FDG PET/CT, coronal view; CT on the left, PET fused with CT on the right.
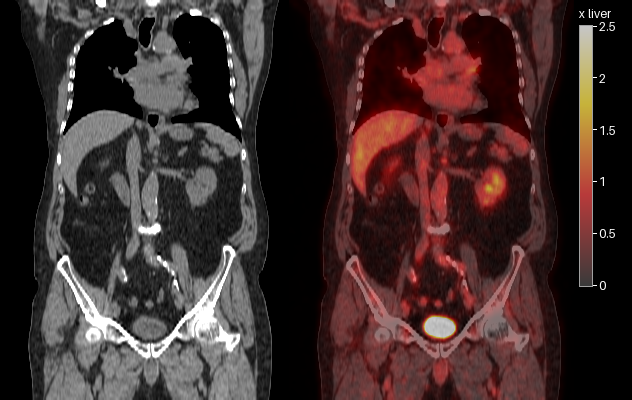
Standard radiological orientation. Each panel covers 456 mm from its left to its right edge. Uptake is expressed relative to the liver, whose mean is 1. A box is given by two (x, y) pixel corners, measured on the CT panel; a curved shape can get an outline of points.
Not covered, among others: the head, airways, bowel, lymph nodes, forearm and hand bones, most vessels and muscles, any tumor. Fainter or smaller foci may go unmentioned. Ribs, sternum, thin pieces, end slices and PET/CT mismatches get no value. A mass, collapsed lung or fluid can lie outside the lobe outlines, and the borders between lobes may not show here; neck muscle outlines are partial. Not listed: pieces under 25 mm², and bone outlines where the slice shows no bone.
The plane lies in the middle of the trunk.
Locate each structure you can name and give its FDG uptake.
| Structure | Location | Uptake |
|---|---|---|
| urinary bladder | (133, 316)-(165, 340) | peak over 2.5 x liver, where the scale ends |
| left kidney | (185, 166)-(215, 205) | mean uptake 1.1 times the liver's |
| liver | (62, 109)-(133, 193) and (136, 122)-(141, 127) | mean uptake on this slice 1.1 times the whole liver's mean |
| left lower lobe | outline (216, 84) (223, 84) (224, 87) (228, 87) (228, 99) (230, 100) (231, 115) (235, 119) (240, 134) (240, 140) (240, 137) (236, 136) (235, 133) (232, 133) (231, 130) (225, 130) (224, 127) (220, 127) (219, 124) (214, 124) (213, 121) (172, 121) (172, 119) (178, 119) (179, 116) (188, 116) (189, 112) (194, 112) (195, 109) (200, 109) (201, 100) (199, 99) (199, 94) (204, 90) (204, 87) (215, 87) | mean uptake 0.2 times the liver's |
| right lower lobe | (64, 69)-(140, 130) | mean uptake 0.3 times the liver's |
| right middle lobe | (89, 62)-(130, 93) | mean uptake 0.5 times the liver's |
| left upper lobe | (173, 16)-(228, 96) | mean uptake 0.2 times the liver's |
| right upper lobe | (77, 22)-(136, 71) | mean uptake 0.2 times the liver's |
| pancreas | (201, 150)-(221, 161) | mean uptake 0.6 times the liver's |
| spleen | (196, 122)-(238, 155) | mean uptake 0.6 times the liver's |
| stomach | (166, 125)-(192, 140) | mean uptake 0.5 times the liver's |
| myocardium | (182, 97)-(193, 108) | - |
| left atrium | (136, 78)-(181, 111) | mean uptake 0.8 times the liver's |
| aorta | (141, 172)-(158, 221) and (152, 37)-(175, 52) | mean uptake 0.8 times the liver's |
| left iliac artery | outline (155, 256) (160, 256) (160, 258) (161, 259) (165, 259) (165, 261) (166, 262) (171, 262) (171, 265) (172, 266) (173, 266) (173, 271) (174, 272) (175, 277) (176, 278) (176, 283) (177, 284) (177, 286) (178, 287) (178, 293) (179, 294) (181, 294) (181, 296) (182, 297) (182, 302) (182, 300) (181, 299) (179, 299) (179, 297) (178, 296) (177, 296) (177, 294) (176, 293) (173, 293) (173, 291) (172, 290) (172, 284) (173, 283) (173, 281) (174, 280) (174, 275) (173, 274) (171, 274) (171, 272) (170, 271) (168, 271) (168, 269) (167, 268) (165, 268) (165, 266) (164, 265) (163, 265) (163, 262) (162, 261) (157, 261) (157, 259) (156, 258) (155, 258) | - |
| right iliac artery | (118, 266)-(126, 280) | - |
| right external iliac artery | (111, 303)-(116, 308) | - |
| left iliac vein | (145, 250)-(157, 268) and (175, 297)-(181, 308) | - |
| right iliac vein | (127, 234)-(137, 258) | - |
| right external iliac or femoral vein | (114, 306)-(119, 318) | - |
| inferior vena cava | (126, 134)-(140, 224) | mean uptake 0.6 times the liver's |
| portal and splenic vein | (201, 147)-(206, 152) and (178, 150)-(181, 155) | - |
| pulmonary artery | (133, 56)-(180, 77) | mean uptake 0.8 times the liver's |
| left gluteus medius | (232, 259)-(250, 324) | mean uptake 0.3 times the liver's |
| right gluteus medius | (42, 275)-(63, 336) | mean uptake 0.4 times the liver's |
| left gluteus minimus | (220, 278)-(235, 324) | mean uptake 0.3 times the liver's |
| right gluteus minimus | (63, 278)-(76, 333) | mean uptake 0.4 times the liver's |
| left iliopsoas | outline (174, 247) (178, 247) (184, 253) (191, 277) (195, 281) (197, 278) (208, 278) (217, 268) (219, 259) (222, 259) (221, 271) (192, 308) (185, 308) (182, 287) (174, 271) and (204, 347)-(219, 368) | mean uptake 0.3 times the liver's |
| right iliopsoas | (77, 278)-(110, 318) and (81, 347)-(96, 368) and (111, 269)-(114, 283) | mean uptake 0.3 times the liver's |
| left hip bone | outline (223, 247) (231, 247) (235, 255) (222, 281) (220, 293) (215, 300) (211, 315) (203, 315) (202, 318) (198, 319) (193, 336) (174, 336) (168, 346) (156, 358) (153, 358) (152, 344) (162, 344) (166, 337) (173, 333) (181, 319) (187, 316) (191, 309) (195, 308) (218, 275) (221, 274) (224, 261) | mean uptake 0.4 times the liver's |
| right hip bone | outline (62, 256) (67, 256) (69, 259) (69, 268) (73, 277) (93, 303) (98, 315) (102, 319) (111, 319) (126, 334) (133, 337) (133, 340) (137, 341) (138, 344) (146, 344) (149, 350) (148, 358) (141, 355) (137, 349) (134, 349) (125, 340) (122, 340) (121, 343) (118, 343) (117, 340) (106, 340) (101, 328) (97, 324) (87, 321) (85, 312) (76, 299) (73, 287) (70, 286) (67, 278) (57, 268) (57, 262) (60, 261) | mean uptake 0.5 times the liver's |
| right clavicle | (97, 0)-(105, 5) | - |
| left femur | (196, 316)-(239, 352) | mean uptake 0.1 times the liver's |
| right femur | (86, 325)-(101, 343) | - |
| vertebrae (parts of three levels) | (152, 0)-(157, 2) and (149, 3)-(155, 5) and (139, 225)-(158, 233) | - |
| right ribs | (104, 19)-(113, 24) and (85, 31)-(92, 36) and (74, 47)-(78, 52) and (70, 56)-(74, 65) and (70, 72)-(74, 77) and (68, 84)-(72, 90) and (67, 100)-(71, 111) and (60, 122)-(65, 133) and (57, 153)-(60, 165) and (59, 184)-(62, 193) | - |
| left ribs | (190, 9)-(200, 15) and (212, 19)-(219, 24) and (223, 31)-(228, 40) and (226, 44)-(231, 52) and (228, 59)-(232, 68) and (230, 78)-(234, 86) and (229, 94)-(233, 105) and (236, 119)-(241, 127) and (242, 150)-(244, 158) and (242, 184)-(245, 193) | - |